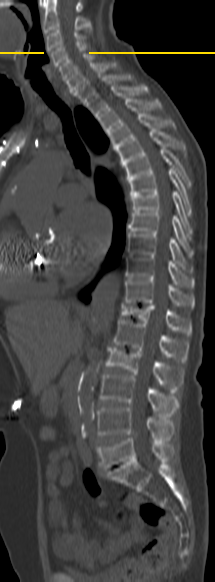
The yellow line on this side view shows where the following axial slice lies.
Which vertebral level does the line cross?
The slice is at C4.
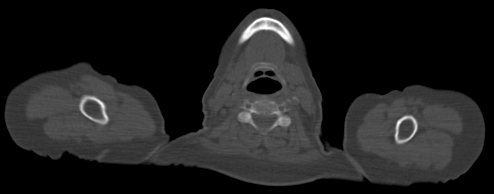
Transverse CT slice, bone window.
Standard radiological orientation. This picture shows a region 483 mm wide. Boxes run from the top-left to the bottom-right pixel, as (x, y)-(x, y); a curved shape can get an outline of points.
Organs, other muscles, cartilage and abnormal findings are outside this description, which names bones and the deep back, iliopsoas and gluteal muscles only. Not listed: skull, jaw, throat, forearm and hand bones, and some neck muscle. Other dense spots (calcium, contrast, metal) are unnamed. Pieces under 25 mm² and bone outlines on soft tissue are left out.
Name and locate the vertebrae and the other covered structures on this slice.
Structures:
- C4 vertebra: (238, 100)-(290, 126)
- Left humerus: (394, 115)-(417, 145)
- Right humerus: (79, 96)-(109, 125)